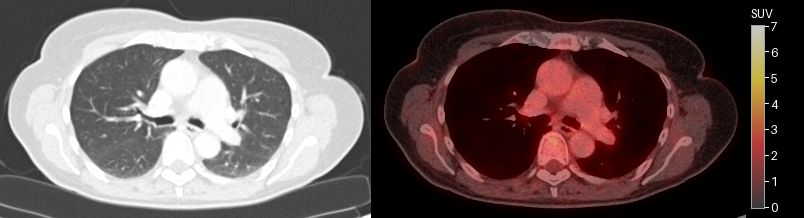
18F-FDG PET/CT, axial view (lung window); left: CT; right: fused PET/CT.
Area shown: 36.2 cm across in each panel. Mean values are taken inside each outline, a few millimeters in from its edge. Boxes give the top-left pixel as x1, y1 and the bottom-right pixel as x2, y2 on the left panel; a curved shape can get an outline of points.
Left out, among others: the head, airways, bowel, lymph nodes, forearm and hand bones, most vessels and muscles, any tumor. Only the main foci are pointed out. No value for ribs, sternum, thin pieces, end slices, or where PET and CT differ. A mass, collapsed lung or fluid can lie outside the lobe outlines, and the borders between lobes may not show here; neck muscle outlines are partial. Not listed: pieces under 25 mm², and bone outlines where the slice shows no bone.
Chest.
Structures:
- Left lower lobe: x1=204 y1=146 x2=269 y2=178; SUVmean 1.0
- Right lower lobe: x1=93 y1=127 x2=174 y2=178; SUVmean 0.7
- Left upper lobe: x1=199 y1=50 x2=291 y2=157; SUVmean 0.6
- Right upper lobe: x1=70 y1=44 x2=183 y2=160; SUVmean 0.6
- Aorta: x1=162 y1=59 x2=197 y2=94 and x1=195 y1=132 x2=220 y2=157; SUVmean 2.2
- Pulmonary artery: x1=187 y1=78 x2=232 y2=137; SUVmean 2.2
- Left deep back muscles: x1=184 y1=179 x2=214 y2=195; SUVmean 1.1
- Right deep back muscles: x1=144 y1=181 x2=174 y2=195; SUVmean 1.2
- Left scapula: x1=268 y1=136 x2=315 y2=182
- Right scapula: x1=45 y1=124 x2=77 y2=172
- Sternum: x1=167 y1=33 x2=204 y2=49
- Vertebrae (parts of two levels): x1=164 y1=132 x2=192 y2=165 and x1=162 y1=170 x2=194 y2=185 and x1=176 y1=187 x2=181 y2=195; SUVmean 2.6
- Right ribs: x1=124 y1=35 x2=144 y2=46 and x1=70 y1=67 x2=80 y2=83 and x1=64 y1=107 x2=69 y2=123 and x1=70 y1=138 x2=78 y2=154 and x1=87 y1=164 x2=107 y2=182 and x1=153 y1=168 x2=161 y2=175
- Left ribs: x1=225 y1=41 x2=251 y2=55 and x1=285 y1=73 x2=295 y2=88 and x1=292 y1=106 x2=298 y2=117 and x1=284 y1=129 x2=292 y2=145 and x1=256 y1=159 x2=275 y2=180 and x1=194 y1=163 x2=221 y2=183